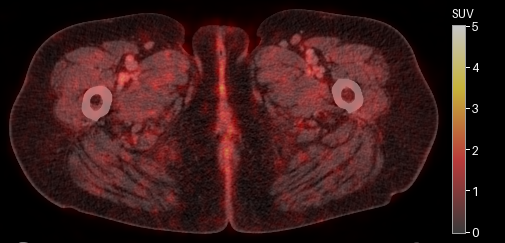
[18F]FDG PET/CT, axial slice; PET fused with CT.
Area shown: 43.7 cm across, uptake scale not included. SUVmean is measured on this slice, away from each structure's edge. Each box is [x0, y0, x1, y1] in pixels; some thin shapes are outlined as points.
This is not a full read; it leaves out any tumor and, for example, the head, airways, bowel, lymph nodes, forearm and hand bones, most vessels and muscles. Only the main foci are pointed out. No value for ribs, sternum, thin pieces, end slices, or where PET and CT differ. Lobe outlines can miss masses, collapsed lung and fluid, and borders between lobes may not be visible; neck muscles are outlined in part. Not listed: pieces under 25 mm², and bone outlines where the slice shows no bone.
Level of the upper thighs, below the pelvic bones.
Outlined structures:
Left gluteus maximus: [280, 127, 377, 206]; SUVmean 0.6
Right gluteus maximus: [73, 136, 171, 208]; SUVmean 0.6
Left femur: [332, 79, 362, 112]; SUVmean 0.9
Right femur: [82, 86, 111, 120]; SUVmean 0.9